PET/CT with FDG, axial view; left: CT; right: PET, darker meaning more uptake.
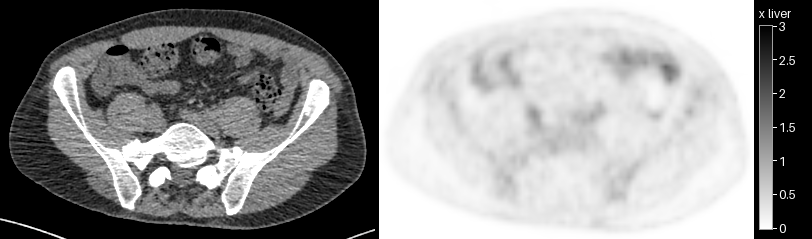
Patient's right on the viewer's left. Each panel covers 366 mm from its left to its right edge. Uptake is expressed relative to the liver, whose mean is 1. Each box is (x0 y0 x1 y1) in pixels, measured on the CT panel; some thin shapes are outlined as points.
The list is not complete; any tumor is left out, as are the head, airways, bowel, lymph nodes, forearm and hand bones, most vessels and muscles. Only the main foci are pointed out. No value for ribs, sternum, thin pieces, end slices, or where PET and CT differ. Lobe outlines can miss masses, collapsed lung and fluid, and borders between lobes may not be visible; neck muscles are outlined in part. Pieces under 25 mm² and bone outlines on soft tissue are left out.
Pelvis.
Outlined structures:
- Left iliac artery: (206 106 219 117)
- Right iliac artery: (149 103 159 113)
- Left iliac vein: (182 109 219 136); mean uptake 0.7 times the liver's
- Right iliac vein: (146 111 164 131); mean uptake 0.9 times the liver's
- Left deep back muscles: (188 191 219 216); mean uptake 0.3 times the liver's
- Right deep back muscles: (140 186 176 213); mean uptake 0.3 times the liver's
- Left gluteus maximus: (248 178 305 208); mean uptake 0.2 times the liver's
- Right gluteus maximus: (85 177 111 197)
- Left gluteus medius: (257 108 335 187); mean uptake 0.3 times the liver's
- Right gluteus medius: outline 49,100 56,100 61,105 85,142 107,166 110,179 106,181 95,176 72,161 51,139 46,128; mean uptake 0.3 times the liver's
- Left iliopsoas: (217 98 304 148); mean uptake 0.3 times the liver's
- Right iliopsoas: (80 92 145 145); mean uptake 0.3 times the liver's
- Left ilium: outline 312,78 319,78 327,85 324,110 256,172 241,208 236,213 226,213 222,194 229,175 242,161 245,152 268,151 294,130; mean uptake 0.6 times the liver's
- Right ilium: outline 68,65 74,69 77,97 88,130 103,145 121,152 138,180 141,193 131,210 123,207 111,169 78,127 55,90 55,75; mean uptake 0.6 times the liver's
- Sacrum: (198 149 241 184) and (172 156 206 166) and (151 168 169 179) and (136 162 147 170); mean uptake 0.4 times the liver's
- Vertebra: (122 123 212 164) and (155 179 163 185); mean uptake 0.6 times the liver's